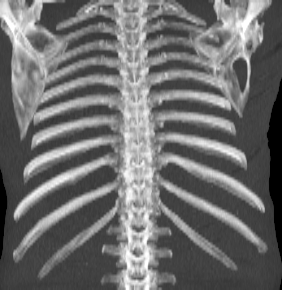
Thick-slab coronal CT projection of the posterior ribs.
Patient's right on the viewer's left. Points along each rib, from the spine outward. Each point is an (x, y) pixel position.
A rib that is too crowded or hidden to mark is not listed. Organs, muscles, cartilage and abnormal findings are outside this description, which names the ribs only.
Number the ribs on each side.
Right 1st rib: (102, 3)
Right 2nd rib: (102, 12) (60, 26)
Right 3rd rib: (102, 27) (82, 32)
Right 4th rib: (103, 45) (82, 49) (62, 58)
Right 5th rib: (104, 60) (83, 64) (62, 73)
Right 6th rib: (104, 79) (84, 81) (64, 89)
Right 7th rib: (106, 99) (85, 101) (65, 108)
Right 8th rib: (107, 120) (86, 121) (66, 129)
Right 9th rib: (108, 139) (87, 145) (66, 152)
Right 10th rib: (108, 159) (87, 168) (67, 177)
Right 11th rib: (108, 187) (88, 196) (67, 208)
Right 12th rib: (109, 215) (87, 233) (66, 249)
Left 3rd rib: (160, 24) (181, 25)
Left 4th rib: (161, 40) (182, 41)
Left 5th rib: (162, 58) (183, 56)
Left 6th rib: (163, 75) (183, 74) (205, 78)
Left 7th rib: (164, 95) (185, 95) (206, 98)
Left 8th rib: (165, 115) (186, 117) (207, 122)
Left 9th rib: (166, 137) (187, 140) (208, 146)
Left 10th rib: (166, 158) (187, 163) (208, 173)
Left 11th rib: (167, 185) (188, 196) (209, 206)
Left 12th rib: (167, 211) (187, 229) (208, 246)